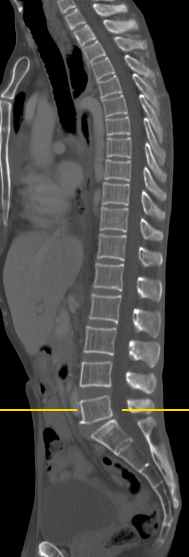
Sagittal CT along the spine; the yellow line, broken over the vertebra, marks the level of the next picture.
The line crosses the L5 vertebral body.
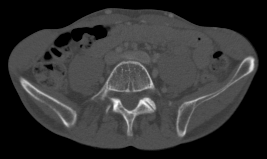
CT, axial slice, bone window.
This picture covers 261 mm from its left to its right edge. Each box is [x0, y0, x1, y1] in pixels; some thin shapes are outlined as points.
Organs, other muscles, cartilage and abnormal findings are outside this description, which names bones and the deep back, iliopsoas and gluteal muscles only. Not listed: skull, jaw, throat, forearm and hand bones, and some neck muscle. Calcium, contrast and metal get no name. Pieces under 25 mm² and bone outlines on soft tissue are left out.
Structures:
- L5 vertebra: [91, 61, 155, 100] and outline 111,98 118,98 121,105 128,110 135,109 144,98 144,102 152,109 150,113 140,113 133,118 132,136 126,134 128,126 125,118 118,111 114,111
- Left ilium: outline 247,57 255,60 252,71 218,96 197,105 190,115 184,136 179,136 176,128 179,107 185,101 195,100 224,86
- Right ilium: outline 20,78 75,110 73,125 66,126 52,108 34,99 23,88
- Left deep back muscles: [137, 115, 173, 146]
- Right deep back muscles: [77, 110, 124, 145]
- Left gluteus medius: outline 242,80 246,80 246,85 229,105 199,125 191,126 197,107 219,97
- Right gluteus medius: [40, 104, 56, 117]
- Left psoas: [157, 57, 193, 89]
- Left iliacus: [186, 83, 218, 99]
- Right psoas: [70, 55, 102, 91]
- Right iliacus: [53, 92, 67, 100]